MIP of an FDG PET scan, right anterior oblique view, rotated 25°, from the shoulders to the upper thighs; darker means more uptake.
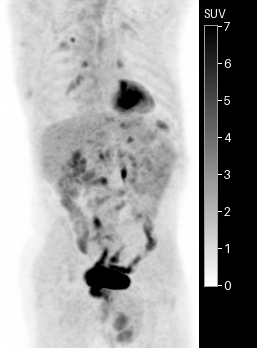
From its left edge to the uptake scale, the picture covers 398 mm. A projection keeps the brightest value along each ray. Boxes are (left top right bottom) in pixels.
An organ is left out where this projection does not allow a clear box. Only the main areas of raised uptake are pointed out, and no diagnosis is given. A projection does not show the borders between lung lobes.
The heart is at (87 73 158 119), peak above SUV 7, the top of the scale. Liver (37 112 135 186): projected value about SUV 2.4. The left kidney is at (111 143 144 195), peak above SUV 7, the top of the scale. Right kidney, (51 152 88 201), peak SUV 5.2 in this picture. Urinary bladder (84 251 133 300): peak above SUV 7, the top of the scale.
There is a focus of increased uptake over the pancreas (peak SUV 5.8 in this picture), at (100 153 104 160). Focal uptake over the right upper lobe, at (70 38 75 42): peak SUV 4.6 in this picture. A focus of increased uptake lies in the chest, right of the midline, at (80 59 88 68); peak SUV 4.6 in this picture. Focal uptake in the lower chest or upper abdomen, left of the midline, at (158 124 166 128): peak SUV 4.6 in this picture. Focal uptake in the right lung field, in or next to the right middle lobe, at (67 74 85 92): peak SUV 4.1 in this picture. There is a focus of increased uptake in the left lung field, in or next to the left upper lobe (peak SUV 3.8 in this picture), at (116 60 124 68).
Further areas of uptake project over the abdomen or pelvis at (143 227 156 251), (88 286 109 302), (83 261 101 281), (91 176 107 185), (92 217 102 230) and (81 172 95 181); highest among them: peak above SUV 7, the top of the scale.